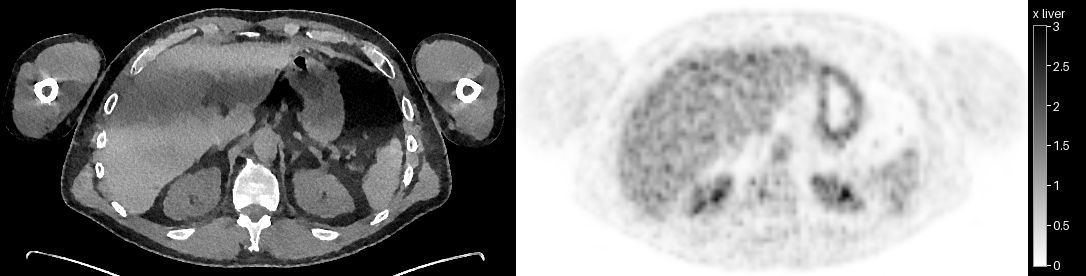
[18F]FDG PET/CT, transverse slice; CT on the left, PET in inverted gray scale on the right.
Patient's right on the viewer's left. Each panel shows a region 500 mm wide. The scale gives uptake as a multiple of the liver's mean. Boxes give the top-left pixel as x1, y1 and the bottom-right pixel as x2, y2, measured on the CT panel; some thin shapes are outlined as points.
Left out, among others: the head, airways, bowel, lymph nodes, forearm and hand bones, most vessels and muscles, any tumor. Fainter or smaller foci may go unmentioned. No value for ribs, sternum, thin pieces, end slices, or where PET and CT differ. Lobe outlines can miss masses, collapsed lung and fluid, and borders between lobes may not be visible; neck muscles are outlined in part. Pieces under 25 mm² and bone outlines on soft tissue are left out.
Abdominal level.
Anatomy and uptake:
Left adrenal gland: x1=292 y1=147 x2=300 y2=161
Right adrenal gland: x1=212 y1=144 x2=225 y2=151
Left kidney: x1=293 y1=168 x2=355 y2=217; mean uptake 1.3 times the liver's
Right kidney: x1=163 y1=167 x2=220 y2=220; mean uptake 1.3 times the liver's
Liver: x1=104 y1=43 x2=300 y2=212; mean uptake on this slice 1.0 times the whole liver's mean
Spleen: x1=364 y1=136 x2=403 y2=209; mean uptake 0.8 times the liver's
Stomach: x1=284 y1=52 x2=344 y2=143; mean uptake 0.8 times the liver's
Aorta: x1=253 y1=130 x2=277 y2=158; mean uptake 0.9 times the liver's
Inferior vena cava: x1=213 y1=130 x2=238 y2=144
Portal and splenic vein: x1=202 y1=106 x2=217 y2=115 and x1=330 y1=147 x2=343 y2=157
Left deep back muscles: x1=261 y1=224 x2=323 y2=255; mean uptake 0.3 times the liver's
Right deep back muscles: x1=188 y1=224 x2=247 y2=255; mean uptake 0.3 times the liver's
Left humerus: x1=456 y1=78 x2=481 y2=103; mean uptake 0.2 times the liver's
Right humerus: x1=34 y1=76 x2=57 y2=103; mean uptake 0.2 times the liver's
Vertebra: x1=233 y1=158 x2=278 y2=209 and x1=236 y1=216 x2=269 y2=250; mean uptake 0.7 times the liver's
Right ribs: x1=132 y1=50 x2=146 y2=73 and x1=104 y1=94 x2=117 y2=113 and x1=97 y1=131 x2=105 y2=147 and x1=95 y1=162 x2=103 y2=176 and x1=112 y1=202 x2=125 y2=215 and x1=167 y1=228 x2=194 y2=238
Left ribs: x1=374 y1=50 x2=394 y2=76 and x1=401 y1=96 x2=413 y2=119 and x1=408 y1=136 x2=416 y2=150 and x1=405 y1=167 x2=413 y2=184 and x1=371 y1=210 x2=388 y2=224 and x1=311 y1=229 x2=339 y2=239
On PET there is increased uptake at x1=323 y1=188 x2=334 y2=200, in or next to the left kidney (peak uptake 2.9 times the liver's mean). On PET there is increased uptake at x1=196 y1=190 x2=207 y2=201, in or next to the right kidney (peak uptake 2.8 times the liver's mean).